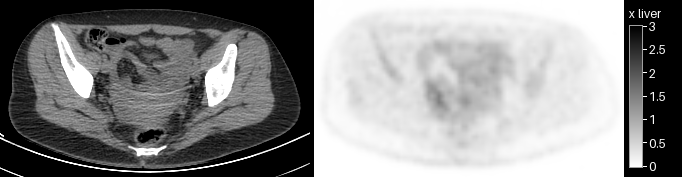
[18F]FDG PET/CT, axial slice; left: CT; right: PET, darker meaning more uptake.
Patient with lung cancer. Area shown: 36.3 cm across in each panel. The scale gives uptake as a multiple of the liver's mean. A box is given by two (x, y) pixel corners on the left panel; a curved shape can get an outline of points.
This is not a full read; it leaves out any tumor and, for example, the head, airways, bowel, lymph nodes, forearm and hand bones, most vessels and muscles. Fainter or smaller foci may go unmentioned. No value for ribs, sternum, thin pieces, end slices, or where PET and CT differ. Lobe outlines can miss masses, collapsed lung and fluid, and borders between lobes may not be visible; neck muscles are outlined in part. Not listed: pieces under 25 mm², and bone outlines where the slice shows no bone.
Pelvic level.
Left external iliac artery: (193, 58)-(197, 64). Right external iliac artery: (102, 55)-(106, 61). Left external iliac vein at (190, 64)-(198, 77). Right external iliac vein at (101, 62)-(110, 73). The left gluteus maximus is at outline (266, 87) (270, 91) (271, 107) (261, 118) (216, 132) (190, 146) (177, 146) (180, 139) (196, 125) (246, 105), about 0.2 x liver. The right gluteus maximus is at outline (39, 91) (57, 107) (98, 122) (123, 147) (112, 146) (47, 119) (36, 104), about 0.3 x liver. Left gluteus medius, (233, 40)-(267, 104), about 0.3 x liver. Right gluteus medius, (29, 37)-(60, 97) and (66, 101)-(72, 105), about 0.3 x liver. The left gluteus minimus is at (230, 44)-(249, 99), about 0.3 x liver. Right gluteus minimus, outline (48, 31) (52, 35) (58, 60) (72, 91) (58, 81) (48, 62) (45, 53) (45, 33), about 0.3 x liver. Left iliopsoas muscle, (199, 33)-(235, 69), about 0.4 x liver. Right iliopsoas muscle, (66, 34)-(100, 73), about 0.4 x liver. Left iliac bone, (205, 44)-(237, 105), about 0.6 x liver. Right iliac bone outline (52, 24) (57, 26) (74, 59) (92, 78) (87, 97) (76, 91) (67, 76): about 0.6 x liver. Coccyx or lowest sacrum at (136, 147)-(160, 154).